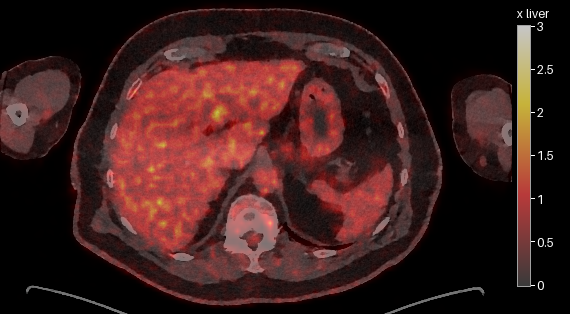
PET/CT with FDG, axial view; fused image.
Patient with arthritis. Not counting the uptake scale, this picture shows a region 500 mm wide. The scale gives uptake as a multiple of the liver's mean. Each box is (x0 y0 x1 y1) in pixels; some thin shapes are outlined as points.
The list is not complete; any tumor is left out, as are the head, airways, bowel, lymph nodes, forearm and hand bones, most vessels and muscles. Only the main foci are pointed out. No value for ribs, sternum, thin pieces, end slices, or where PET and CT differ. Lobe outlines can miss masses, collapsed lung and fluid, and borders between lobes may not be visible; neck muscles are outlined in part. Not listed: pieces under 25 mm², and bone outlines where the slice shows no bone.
Abdominal level.
| Structure | Location | Uptake |
|---|---|---|
| left adrenal | (299 170 307 186) | - |
| right adrenal | (210 173 228 200) | - |
| liver | (113 58 304 249) | mean uptake on this slice 1.0 times the whole liver's mean |
| pancreas | (342 173 349 181) | - |
| spleen | (315 169 393 241) | about 0.8 x liver |
| stomach with its contents | (299 76 343 154) | about 0.7 x liver |
| aorta | (252 162 278 192) | about 0.9 x liver |
| IVC | (218 146 251 168) | about 1.1 x liver |
| portal or splenic vein | (186 127 215 145) and (336 162 344 172) | - |
| left paraspinal muscles | (261 247 325 278) | about 0.3 x liver |
| right paraspinal muscles | (177 250 247 279) | about 0.4 x liver |
| left humerus | (502 121 511 145) | - |
| right humerus | (6 103 26 125) | about 0.2 x liver |
| vertebrae (parts of two levels) | (226 195 278 254) and outline 264,244 271,245 271,249 262,250 255,259 255,263 261,268 260,272 247,270 250,264 249,256 233,250 239,245 241,247 244,245 254,253 259,245 | about 0.7 x liver |
| right ribs | (126 79 140 98) and (111 123 116 138) and (107 170 113 187) and (121 217 136 233) and (174 253 193 260) | - |
| left ribs | (375 74 388 96) and (398 122 404 136) and (401 170 407 184) and (372 217 388 235) and (313 250 335 257) | - |